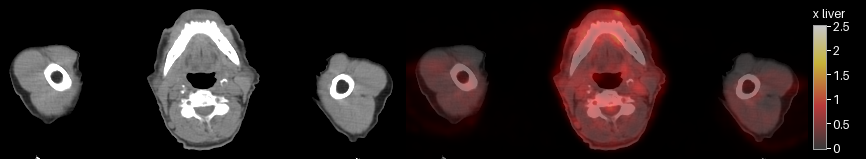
[18F]FDG PET/CT, axial slice; CT on the left, PET fused with CT on the right.
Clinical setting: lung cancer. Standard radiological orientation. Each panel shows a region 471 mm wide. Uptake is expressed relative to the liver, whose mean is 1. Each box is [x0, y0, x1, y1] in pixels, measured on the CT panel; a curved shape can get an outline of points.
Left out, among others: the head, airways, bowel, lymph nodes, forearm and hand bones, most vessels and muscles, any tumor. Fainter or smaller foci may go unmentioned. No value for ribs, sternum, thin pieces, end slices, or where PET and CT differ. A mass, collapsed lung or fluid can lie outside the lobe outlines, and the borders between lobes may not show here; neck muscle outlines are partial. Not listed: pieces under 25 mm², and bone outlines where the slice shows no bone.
Level of the middle cervical spine.
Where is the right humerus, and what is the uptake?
At [45, 64, 70, 90]; about 0.3 x liver.
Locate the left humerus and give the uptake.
At [330, 74, 353, 98]; about 0.3 x liver.
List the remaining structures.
Cervical vertebra: [179, 90, 227, 119]; about 0.7 x liver